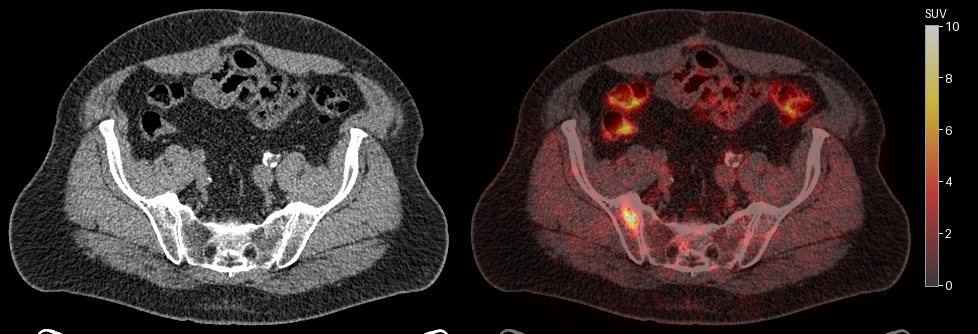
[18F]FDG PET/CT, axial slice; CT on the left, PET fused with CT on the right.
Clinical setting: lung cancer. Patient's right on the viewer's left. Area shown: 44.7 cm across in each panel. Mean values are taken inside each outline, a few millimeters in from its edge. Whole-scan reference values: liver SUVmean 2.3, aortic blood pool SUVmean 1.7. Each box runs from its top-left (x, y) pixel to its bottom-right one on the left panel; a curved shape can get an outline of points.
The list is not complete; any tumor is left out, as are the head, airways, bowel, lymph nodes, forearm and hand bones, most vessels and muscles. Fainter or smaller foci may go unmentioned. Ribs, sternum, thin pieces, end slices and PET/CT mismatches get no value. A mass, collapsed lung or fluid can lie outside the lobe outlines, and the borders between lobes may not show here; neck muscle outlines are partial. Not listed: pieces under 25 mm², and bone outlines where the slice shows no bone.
Pelvic level.
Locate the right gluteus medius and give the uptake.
At (66, 145) to (152, 243); SUVmean 1.3.
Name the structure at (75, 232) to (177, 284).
Right gluteus maximus, SUVmean 0.9.
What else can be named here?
Right ilium: outline (107, 119) (112, 119) (112, 132) (129, 183) (150, 198) (164, 193) (174, 196) (171, 209) (182, 238) (179, 263) (167, 257) (143, 208) (116, 183) (110, 171) (106, 139) (100, 129) (101, 122); SUVmean 1.3 outside the focus
Left gluteus minimus: (349, 175) to (360, 198) and (361, 145) to (365, 155)
Right gluteus minimus: outline (96, 138) (102, 139) (109, 172) (126, 198) (116, 197) (104, 184) (96, 152); SUVmean 1.4
Left ilium: outline (352, 128) (365, 133) (357, 147) (353, 186) (317, 221) (296, 260) (278, 266) (278, 248) (295, 215) (293, 202) (317, 207) (336, 193) (343, 183); SUVmean 1.3
Left gluteus medius: (307, 148) to (397, 251); SUVmean 1.2
Left iliac artery: (263, 153) to (279, 166)
Sacrum: (172, 201) to (294, 275); SUVmean 1.5
Right iliac artery: (192, 150) to (205, 161)
Left gluteus maximus: (280, 241) to (383, 291); SUVmean 0.9
Left iliopsoas: (275, 133) to (349, 203); SUVmean 1.2
Left deep back muscles: (246, 272) to (263, 283)
Right iliac vein: (193, 162) to (205, 178)
Right iliopsoas: (120, 142) to (192, 195); SUVmean 1.1
Right deep back muscles: (192, 267) to (223, 280); SUVmean 1.2
Left iliac vein: (253, 165) to (274, 187); SUVmean 1.5, below the liver
Focal uptake in the right ilium, at (159, 206) to (176, 230): peak above SUV 10, the top of the scale.
There is increased uptake outside the named organs at (147, 91) to (180, 109), (145, 120) to (169, 136) and (320, 98) to (333, 117) (highest among them: peak SUV 7.5 in this picture).